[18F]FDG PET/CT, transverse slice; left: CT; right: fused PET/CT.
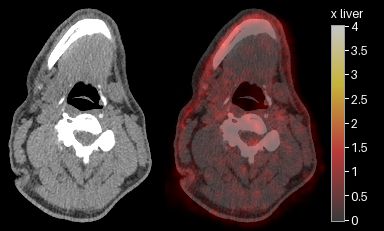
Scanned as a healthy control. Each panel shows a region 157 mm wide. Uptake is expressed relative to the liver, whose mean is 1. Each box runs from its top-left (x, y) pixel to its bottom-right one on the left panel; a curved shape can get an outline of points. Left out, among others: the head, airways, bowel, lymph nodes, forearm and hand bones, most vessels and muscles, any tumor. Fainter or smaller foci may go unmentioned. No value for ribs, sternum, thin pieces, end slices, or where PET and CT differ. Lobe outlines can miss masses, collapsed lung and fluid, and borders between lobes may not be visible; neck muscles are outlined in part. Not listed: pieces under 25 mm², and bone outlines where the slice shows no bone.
Level of the middle cervical spine.
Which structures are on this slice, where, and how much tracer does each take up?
Structures:
Cervical vertebrae (parts of two levels): outline (64, 113) (70, 118) (86, 113) (99, 123) (99, 132) (72, 130) (72, 136) (81, 146) (92, 146) (100, 138) (112, 145) (108, 149) (99, 145) (90, 149) (86, 162) (74, 146) (66, 145) (58, 137) (55, 126) (63, 119) and (101, 132) to (112, 143); mean uptake 0.6 times the liver's